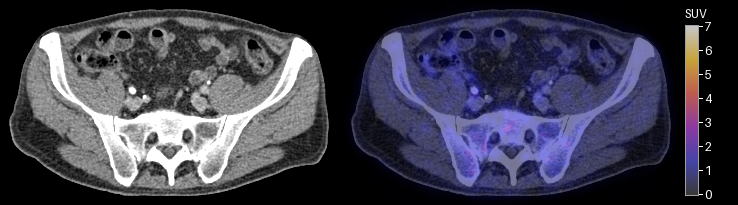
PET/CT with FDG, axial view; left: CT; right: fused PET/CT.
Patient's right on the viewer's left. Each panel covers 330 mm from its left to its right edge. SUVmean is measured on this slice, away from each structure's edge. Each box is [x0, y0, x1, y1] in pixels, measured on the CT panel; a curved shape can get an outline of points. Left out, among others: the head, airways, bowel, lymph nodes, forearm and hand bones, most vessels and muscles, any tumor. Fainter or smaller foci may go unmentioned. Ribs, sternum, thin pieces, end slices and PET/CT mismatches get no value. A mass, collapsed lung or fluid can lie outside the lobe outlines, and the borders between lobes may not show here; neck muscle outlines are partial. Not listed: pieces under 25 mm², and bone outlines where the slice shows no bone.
Pelvis.
The left iliac artery is at [201, 86, 209, 93]. The right iliac artery is at [124, 97, 130, 105]. Left iliac vein: [193, 97, 207, 111]. Right iliac vein at [128, 98, 140, 109]. Left paraspinal muscles [177, 166, 198, 186]: mean SUV 0.6. Right paraspinal muscles, [139, 166, 164, 186], mean SUV 0.7. The left gluteus maximus is at [227, 147, 281, 177], mean SUV 0.5. The right gluteus maximus is at [57, 143, 109, 179], mean SUV 0.5. Left gluteus medius, outline 308,72 317,83 309,122 289,136 271,140 246,153 234,154 237,141 253,120 289,103, mean SUV 0.6. Right gluteus medius outline 30,74 38,75 54,100 73,110 95,130 103,143 103,153 97,154 80,146 34,114 28,94: mean SUV 0.5. Left gluteus minimus at [274, 77, 300, 105]. Right gluteus minimus: outline 42,55 46,57 53,85 69,101 70,105 57,99 48,91 40,71 39,61. Left iliopsoas muscle [208, 60, 284, 111]: mean SUV 0.6. The right iliopsoas muscle is at [65, 61, 124, 113], mean SUV 0.7. Left iliac bone outline 294,38 309,44 310,56 301,61 287,93 247,121 227,155 220,176 212,182 205,182 197,171 205,149 221,136 228,115 246,112 273,93 281,82: mean SUV 1.1. Right iliac bone, outline 51,32 58,34 67,85 88,106 112,117 113,133 135,158 136,174 129,185 124,185 114,176 110,155 93,117 78,103 67,99 54,85 50,57 40,46 42,37, mean SUV 1.2. Sacrum [114, 110, 224, 180]: mean SUV 1.3.